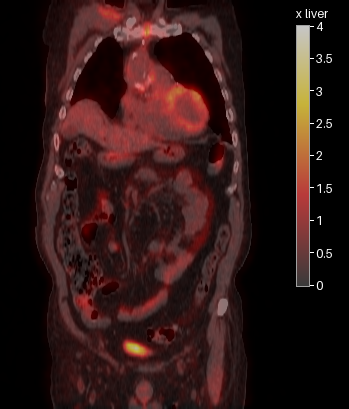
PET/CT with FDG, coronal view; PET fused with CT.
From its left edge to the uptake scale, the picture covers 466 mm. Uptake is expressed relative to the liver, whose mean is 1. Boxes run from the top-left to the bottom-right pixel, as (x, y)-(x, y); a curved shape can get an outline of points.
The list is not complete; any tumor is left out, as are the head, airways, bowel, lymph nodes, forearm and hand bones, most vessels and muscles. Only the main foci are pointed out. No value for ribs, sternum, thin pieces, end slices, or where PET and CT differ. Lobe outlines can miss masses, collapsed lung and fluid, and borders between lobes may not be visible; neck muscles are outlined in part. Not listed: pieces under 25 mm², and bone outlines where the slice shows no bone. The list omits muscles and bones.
The plane lies in the front part of the trunk.
| Structure | Location | Uptake |
|---|---|---|
| urinary bladder | (124, 340)-(149, 355) | peak uptake 3.6 times the liver's mean |
| gallbladder | (64, 125)-(77, 139) | mean uptake 0.7 times the liver's |
| liver | outline (78, 100) (94, 100) (97, 111) (101, 116) (102, 124) (106, 128) (123, 128) (124, 131) (146, 134) (150, 140) (154, 140) (155, 144) (165, 144) (165, 146) (152, 146) (151, 149) (134, 149) (133, 152) (117, 152) (116, 149) (106, 149) (105, 146) (97, 143) (96, 139) (86, 136) (85, 133) (78, 133) (73, 124) (68, 124) (62, 133) (67, 112) | mean uptake on this slice 0.9 times the whole liver's mean |
| left lower lobe | (224, 134)-(231, 139) | - |
| right middle lobe | (71, 81)-(124, 115) | mean uptake 0.3 times the liver's |
| left upper lobe | outline (178, 34) (190, 34) (193, 37) (201, 52) (206, 56) (213, 74) (217, 78) (228, 125) (228, 133) (224, 133) (223, 136) (221, 133) (216, 133) (211, 127) (210, 100) (207, 99) (202, 87) (198, 86) (197, 83) (188, 83) (187, 80) (176, 80) (172, 66) (169, 65) (168, 61) (161, 61) (158, 53) (155, 52) (155, 47) (161, 41) (164, 41) (165, 37) (177, 37) | mean uptake 0.2 times the liver's |
| right upper lobe | (76, 37)-(122, 90) | mean uptake 0.2 times the liver's |
| pancreas | (134, 169)-(158, 180) | - |
| stomach | (98, 150)-(134, 168) and (154, 144)-(184, 164) | mean uptake 0.8 times the liver's |
| myocardium | (161, 87)-(208, 136) | mean uptake 1.4 times the liver's |
| right atrium | (121, 91)-(137, 121) | mean uptake 1.1 times the liver's |
| left ventricle | (172, 97)-(202, 130) | mean uptake 1.1 times the liver's |
| right ventricle | (134, 81)-(179, 139) | mean uptake 0.9 times the liver's |
| aorta | (127, 53)-(146, 83) | mean uptake 0.8 times the liver's |
| pulmonary artery | (149, 66)-(168, 80) | mean uptake 1.0 times the liver's |
A focus of increased uptake lies in the chest, near the midline, next to the sternum, at (144, 22)-(149, 36); peak uptake 2.3 times the liver's mean. A focus of increased uptake lies in the lower neck or upper chest, right of the midline, at (100, 9)-(118, 18); peak uptake 1.7 times the liver's mean.